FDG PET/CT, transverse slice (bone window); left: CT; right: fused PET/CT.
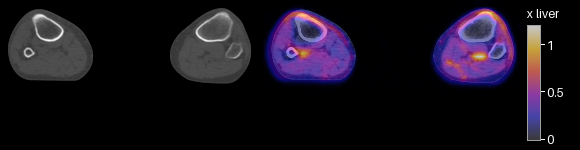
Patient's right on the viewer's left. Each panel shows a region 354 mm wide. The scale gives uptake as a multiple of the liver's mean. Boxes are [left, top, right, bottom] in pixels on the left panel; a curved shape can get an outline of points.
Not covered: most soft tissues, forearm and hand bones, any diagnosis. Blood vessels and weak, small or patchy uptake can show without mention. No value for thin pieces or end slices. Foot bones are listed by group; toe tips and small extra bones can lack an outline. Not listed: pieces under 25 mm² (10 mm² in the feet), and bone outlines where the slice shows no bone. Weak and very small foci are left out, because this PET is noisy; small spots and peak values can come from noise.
The slice passes through the lower legs.
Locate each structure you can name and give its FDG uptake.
| Structure | Location | Uptake |
|---|---|---|
| left fibula | [226, 43, 242, 58] | about 0.1 x liver |
| right fibula | [23, 47, 34, 57] | - |
| left tibia | [195, 12, 233, 42] | about 0.1 x liver |
| right tibia | [32, 13, 63, 41] | about 0.2 x liver |